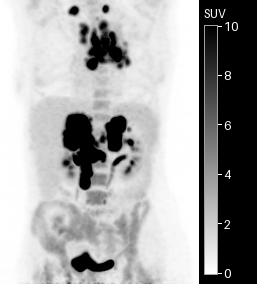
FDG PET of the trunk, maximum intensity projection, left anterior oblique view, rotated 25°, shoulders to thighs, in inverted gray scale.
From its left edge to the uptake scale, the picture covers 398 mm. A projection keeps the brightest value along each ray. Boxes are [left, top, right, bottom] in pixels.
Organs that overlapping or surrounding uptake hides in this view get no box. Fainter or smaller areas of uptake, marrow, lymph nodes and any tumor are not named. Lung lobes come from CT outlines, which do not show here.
Visible uptake, head to foot:
- Liver: [29, 96, 115, 204]; around SUV 1.9 as projected
- Spleen: [113, 101, 159, 150]; around SUV 2.1 as projected
- Left kidney: [107, 125, 148, 182]; peak above the display maximum of SUV 10
- Right kidney: [58, 127, 91, 185]; peak above the display maximum of SUV 10
- Bladder: [66, 250, 115, 276]; peak above the display maximum of SUV 10
Increased uptake in the chest, left of the midline covers [77, 16, 131, 72] (peak above the display maximum of SUV 10). A focus of increased uptake lies in the lower neck or upper chest, right of the midline, at [67, 4, 81, 17]; peak above the display maximum of SUV 10. Focal uptake in the lower neck or upper chest, left of the midline, at [101, 4, 111, 15]: peak above the display maximum of SUV 10.
Further increased uptake at [57, 227, 69, 234] (SUV up to 5.3 here) lies outside the named organs, though on this projection it may overlap them. There is also increased uptake at [62, 110, 120, 191] on this projection (peak above the display maximum of SUV 10).